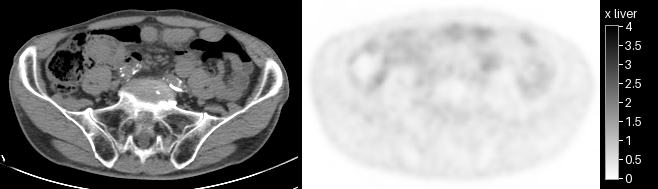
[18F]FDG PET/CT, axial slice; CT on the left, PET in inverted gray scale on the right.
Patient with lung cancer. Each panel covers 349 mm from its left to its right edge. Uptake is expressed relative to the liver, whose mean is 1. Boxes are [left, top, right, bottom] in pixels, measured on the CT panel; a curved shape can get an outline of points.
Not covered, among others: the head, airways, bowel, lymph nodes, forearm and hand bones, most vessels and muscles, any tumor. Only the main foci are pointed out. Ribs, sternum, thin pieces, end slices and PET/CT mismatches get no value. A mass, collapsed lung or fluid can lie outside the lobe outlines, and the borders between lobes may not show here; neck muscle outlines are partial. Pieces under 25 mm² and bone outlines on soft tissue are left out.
Pelvis.
| Structure | Location | Uptake |
|---|---|---|
| left iliac artery | [164, 74, 187, 90] | - |
| right iliac artery | [119, 66, 139, 76] | - |
| left iliac vein | [149, 70, 159, 75] and [158, 76, 162, 83] | - |
| right iliac vein | [111, 79, 119, 89] | - |
| left deep back muscles | [147, 157, 169, 172] | mean uptake 0.3 times the liver's |
| right deep back muscles | [117, 154, 137, 171] | mean uptake 0.3 times the liver's |
| left gluteus maximus | [196, 146, 232, 164] | mean uptake 0.3 times the liver's |
| right gluteus maximus | [53, 142, 93, 164] | mean uptake 0.3 times the liver's |
| left gluteus medius | outline 276,95 279,99 275,108 256,132 212,148 204,147 206,141 219,129 | mean uptake 0.3 times the liver's |
| right gluteus medius | outline 15,83 77,128 85,137 85,144 74,144 39,127 17,97 | mean uptake 0.3 times the liver's |
| left psoas | [187, 70, 214, 99] | mean uptake 0.3 times the liver's |
| left iliopsoas | [210, 103, 240, 114] | - |
| right psoas | [82, 67, 111, 94] | mean uptake 0.3 times the liver's |
| right iliacus | [54, 95, 86, 109] | - |
| left ilium | outline 269,59 276,63 281,72 282,80 278,90 219,125 201,143 189,163 181,168 175,167 170,159 177,142 202,120 204,114 226,118 243,109 258,95 265,84 | mean uptake 0.3 times the liver's |
| right ilium | outline 29,47 35,48 35,77 39,88 66,110 82,112 88,109 90,119 109,136 117,154 110,167 95,156 90,141 80,127 52,103 35,95 24,85 19,58 | mean uptake 0.3 times the liver's |
| sacrum | outline 123,91 146,102 173,101 178,108 200,113 202,117 197,124 187,127 169,150 167,145 173,136 162,121 146,115 127,119 120,127 121,137 114,137 123,145 128,136 132,137 138,148 145,150 156,142 158,136 163,142 159,149 141,161 131,148 120,149 110,132 93,120 89,112 116,104 | mean uptake 0.5 times the liver's |